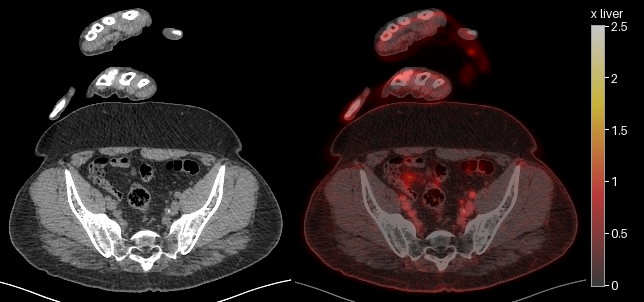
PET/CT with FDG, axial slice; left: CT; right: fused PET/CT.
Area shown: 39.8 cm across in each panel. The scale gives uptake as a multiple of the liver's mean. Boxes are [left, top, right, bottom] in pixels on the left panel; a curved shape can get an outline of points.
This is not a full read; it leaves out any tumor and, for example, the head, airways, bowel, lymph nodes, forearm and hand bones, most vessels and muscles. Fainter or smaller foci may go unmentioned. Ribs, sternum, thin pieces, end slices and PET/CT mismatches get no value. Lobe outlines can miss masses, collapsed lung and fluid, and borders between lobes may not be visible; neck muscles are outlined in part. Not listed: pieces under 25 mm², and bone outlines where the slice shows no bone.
Pelvis.
Left iliac artery: [174, 191, 179, 197]. Right iliac artery: [106, 196, 110, 201]. Left iliac vein at [169, 201, 178, 215]. Right iliac vein at [107, 200, 116, 209]. The left deep back muscles are at [157, 258, 169, 269]. The right deep back muscles are at [120, 258, 140, 270], mean uptake 0.2 times the liver's. Left gluteus maximus outline 238,233 244,233 247,237 241,249 211,263 186,267 193,257 206,248 219,244: mean uptake 0.2 times the liver's. Right gluteus maximus [42, 233, 103, 267]: mean uptake 0.1 times the liver's. The left gluteus medius is at [201, 171, 255, 242], mean uptake 0.2 times the liver's. Right gluteus medius, outline 46,173 52,174 54,178 55,199 62,215 87,235 88,243 81,243 71,236 47,229 41,222 33,196 33,186 36,180, mean uptake 0.2 times the liver's. The left gluteus minimus is at [212, 169, 236, 218], mean uptake 0.2 times the liver's. Right gluteus minimus, outline 58,172 63,176 67,204 78,223 65,215 58,205 56,198 56,174, mean uptake 0.2 times the liver's. Left iliopsoas, [178, 164, 220, 212], mean uptake 0.2 times the liver's. The right iliopsoas is at [72, 172, 105, 212], mean uptake 0.2 times the liver's. The left ilium is at outline 224,164 219,205 203,225 191,249 182,254 180,242 185,229 185,217 204,205 219,176 220,168, mean uptake 0.1 times the liver's. Right ilium outline 66,168 82,204 91,213 100,213 105,217 102,224 108,234 109,256 104,256 98,251 84,225 69,205: mean uptake 0.1 times the liver's. Sacrum, [103, 218, 185, 269], mean uptake 0.1 times the liver's.